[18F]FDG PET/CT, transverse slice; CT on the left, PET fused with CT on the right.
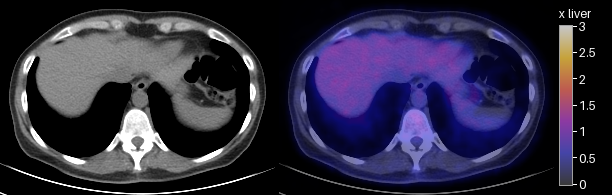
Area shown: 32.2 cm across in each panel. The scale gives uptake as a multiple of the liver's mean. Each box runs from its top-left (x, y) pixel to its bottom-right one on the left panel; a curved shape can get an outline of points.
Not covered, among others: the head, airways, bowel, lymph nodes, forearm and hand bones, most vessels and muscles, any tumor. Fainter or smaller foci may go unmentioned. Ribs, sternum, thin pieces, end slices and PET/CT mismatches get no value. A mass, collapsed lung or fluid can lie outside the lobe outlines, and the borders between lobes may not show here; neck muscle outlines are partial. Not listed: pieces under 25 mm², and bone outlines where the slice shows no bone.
Level of the lung bases and upper abdomen.
Anatomy and uptake:
Liver: (36, 34) to (181, 108); here 0.9 times the whole liver's mean
Left lower lobe: outline (212, 44) (232, 48) (246, 66) (247, 111) (241, 126) (223, 146) (202, 155) (184, 156) (167, 147) (162, 140) (153, 123) (147, 92) (151, 85) (158, 85) (169, 99) (175, 121) (185, 129) (200, 134) (224, 129) (234, 119) (237, 111) (237, 76) (231, 64) (217, 60) (220, 53) and (194, 65) to (197, 74); mean uptake 0.3 times the liver's
Right lower lobe: (27, 58) to (129, 156); mean uptake 0.3 times the liver's
Left upper lobe: (212, 40) to (229, 47)
Spleen: (176, 102) to (229, 128)
Stomach: (173, 80) to (186, 97)
Right ventricle: (163, 42) to (182, 55)
Aorta: (132, 90) to (147, 106); mean uptake 0.7 times the liver's
Inferior vena cava: (107, 70) to (132, 83); mean uptake 0.6 times the liver's
Left deep back muscles: (141, 152) to (184, 170); mean uptake 0.3 times the liver's
Right deep back muscles: (92, 153) to (132, 170); mean uptake 0.3 times the liver's
Vertebrae (parts of two levels): (121, 110) to (152, 148) and (124, 149) to (149, 169); mean uptake 0.8 times the liver's
Right ribs: (53, 31) to (67, 40) and (23, 56) to (33, 73) and (22, 92) to (27, 111) and (31, 128) to (45, 147) and (106, 134) to (120, 151) and (64, 155) to (85, 163)
Left ribs: (214, 33) to (229, 42) and (243, 55) to (253, 70) and (250, 84) to (254, 100) and (240, 113) to (250, 132) and (153, 134) to (168, 150) and (194, 149) to (222, 161)